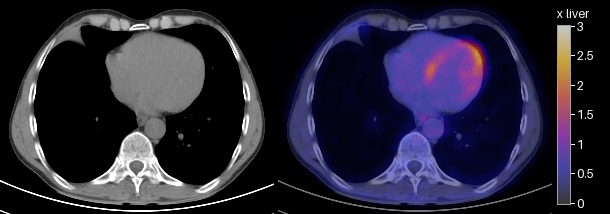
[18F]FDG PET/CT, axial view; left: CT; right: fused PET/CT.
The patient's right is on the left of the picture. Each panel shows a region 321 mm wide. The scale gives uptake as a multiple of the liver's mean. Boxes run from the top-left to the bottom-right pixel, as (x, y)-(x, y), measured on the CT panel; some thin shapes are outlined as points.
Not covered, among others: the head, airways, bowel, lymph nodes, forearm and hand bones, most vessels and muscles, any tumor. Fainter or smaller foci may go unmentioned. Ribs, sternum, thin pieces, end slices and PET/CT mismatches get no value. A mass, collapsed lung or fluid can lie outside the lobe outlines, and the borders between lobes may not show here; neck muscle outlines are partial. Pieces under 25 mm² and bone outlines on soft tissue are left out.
Chest.
Left lower lobe (156, 85)-(244, 183): mean uptake 0.2 times the liver's. Right lower lobe, (35, 43)-(136, 181), mean uptake 0.1 times the liver's. Right middle lobe (83, 27)-(128, 65): mean uptake 0.2 times the liver's. Left upper lobe, outline (188, 25) (206, 25) (221, 34) (235, 59) (241, 84) (232, 84) (200, 96) (212, 71) (207, 48) (203, 43) (197, 44) (189, 38) (166, 31), mean uptake 0.2 times the liver's. Myocardium outline (180, 42) (192, 43) (201, 51) (205, 74) (198, 94) (186, 106) (173, 110) (168, 105) (186, 96) (197, 80) (199, 63) (195, 53) (188, 48) (181, 48) (147, 83) (145, 76) (168, 49): peak uptake 2.2 times the liver's mean. The left atrium is at (136, 87)-(167, 111), mean uptake 0.6 times the liver's. Right atrium (104, 53)-(144, 103): mean uptake 0.7 times the liver's. Left ventricle (148, 49)-(198, 104): mean uptake 0.9 times the liver's. Right ventricle, (121, 33)-(180, 77), mean uptake 0.7 times the liver's. The aorta is at (145, 117)-(165, 138), mean uptake 0.7 times the liver's. The left deep back muscles are at (141, 181)-(181, 198), mean uptake 0.3 times the liver's. Right deep back muscles (98, 180)-(133, 197): mean uptake 0.3 times the liver's. Sternum at (133, 24)-(145, 29). Vertebrae (parts of two levels), (112, 133)-(158, 182) and (132, 177)-(141, 190), mean uptake 0.6 times the liver's. The right ribs are at (37, 43)-(52, 68) and (29, 84)-(35, 102) and (30, 117)-(36, 135) and (36, 145)-(45, 166) and outline (117, 158) (119, 160) (119, 165) (109, 180) (102, 183) (93, 181) (104, 174) (114, 164) and (54, 174)-(72, 188). Left ribs at (223, 33)-(238, 60) and (243, 83)-(249, 100) and (242, 116)-(248, 133) and (230, 145)-(240, 166) and outline (154, 158) (156, 158) (159, 166) (166, 174) (179, 181) (181, 184) (176, 185) (162, 180) (154, 167) and (197, 179)-(218, 192).